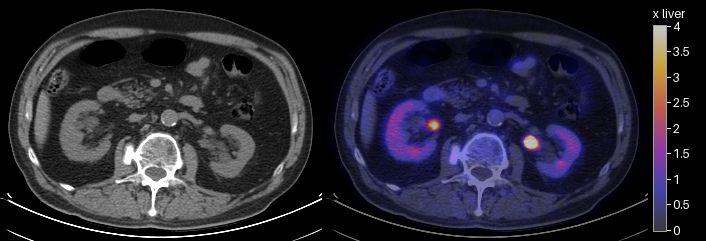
FDG PET/CT, axial view; CT on the left, PET fused with CT on the right.
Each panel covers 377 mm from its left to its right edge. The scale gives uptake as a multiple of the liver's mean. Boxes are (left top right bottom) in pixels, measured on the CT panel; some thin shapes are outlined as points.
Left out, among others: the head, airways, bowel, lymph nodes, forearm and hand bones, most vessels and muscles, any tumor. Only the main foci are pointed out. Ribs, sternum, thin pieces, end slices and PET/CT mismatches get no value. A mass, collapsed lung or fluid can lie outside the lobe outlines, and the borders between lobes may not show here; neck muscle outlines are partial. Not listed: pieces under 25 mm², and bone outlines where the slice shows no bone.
Abdomen.
On this slice:
- Left kidney: (209 124 254 177); mean uptake 1.2 times the liver's
- Right kidney: (59 100 109 160); mean uptake 1.2 times the liver's
- Liver: (34 91 49 145)
- Pancreas: (123 85 153 107); mean uptake 0.4 times the liver's
- Aorta: (160 109 179 126); mean uptake 0.7 times the liver's
- Inferior vena cava: (128 113 143 121)
- Left deep back muscles: (158 188 223 218); mean uptake 0.3 times the liver's
- Right deep back muscles: (77 185 148 217); mean uptake 0.4 times the liver's
- Left psoas: (184 146 195 179)
- Right psoas: (114 145 129 175)
- Vertebra: outline 155,133 168,135 175,141 180,164 173,176 182,182 160,186 156,190 153,199 155,212 151,215 149,211 152,207 152,190 148,184 131,180 116,181 138,171 135,154 141,143; mean uptake 0.7 times the liver's
- Right ribs: (29 148 37 164) and (60 184 72 189)
- Left rib: (274 164 282 174)
Increased uptake in or close to the right kidney lies at (100 119 113 130); peak over 4 x liver, where the scale ends.
There is also increased uptake at (196 135 212 149) (peak over 4 x liver, where the scale ends).